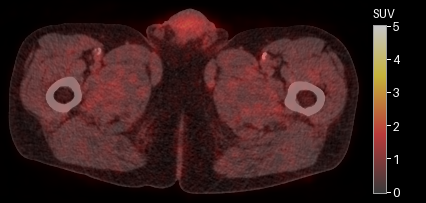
18F-FDG PET/CT, axial slice; fused image.
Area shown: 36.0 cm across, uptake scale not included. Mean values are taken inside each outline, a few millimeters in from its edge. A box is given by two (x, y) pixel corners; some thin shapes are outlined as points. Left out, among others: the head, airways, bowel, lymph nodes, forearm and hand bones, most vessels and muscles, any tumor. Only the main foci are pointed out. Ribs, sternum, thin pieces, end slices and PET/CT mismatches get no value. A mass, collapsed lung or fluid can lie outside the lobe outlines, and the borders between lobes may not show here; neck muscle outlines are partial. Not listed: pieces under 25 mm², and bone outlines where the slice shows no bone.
Level of the upper thighs, below the pelvic bones.
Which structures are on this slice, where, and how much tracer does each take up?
Left gluteus maximus, (220, 125)-(319, 175), SUVmean about 0.5. The right gluteus maximus is at (49, 122)-(136, 167), SUVmean about 0.6. Left femur, (284, 81)-(324, 115), SUVmean about 0.6. Right femur, (46, 77)-(81, 112), SUVmean about 0.5.